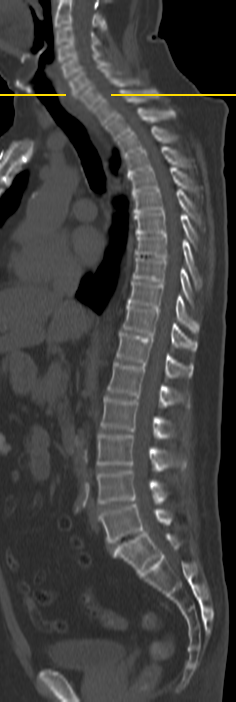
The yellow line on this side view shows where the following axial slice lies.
The line runs through the body of C7.
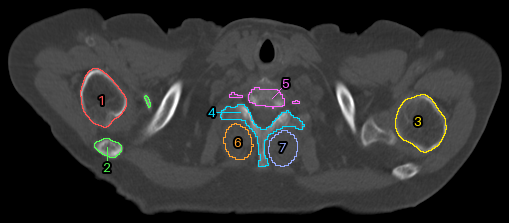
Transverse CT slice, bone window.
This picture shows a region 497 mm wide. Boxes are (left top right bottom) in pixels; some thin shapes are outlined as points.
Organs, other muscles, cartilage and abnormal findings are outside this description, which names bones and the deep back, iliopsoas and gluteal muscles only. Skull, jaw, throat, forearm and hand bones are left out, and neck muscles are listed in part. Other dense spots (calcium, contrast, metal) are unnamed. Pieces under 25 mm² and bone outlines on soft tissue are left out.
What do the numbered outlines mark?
1: right humerus
2: right scapula
3: left humerus
4: T1 vertebra
5: C7 vertebra
6: right deep back muscles (part)
7: left deep back muscles (part)
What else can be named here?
Part of C6: (258 78 274 83)
Left clavicle: (337 83 357 135)
Right clavicle: (140 82 180 138)
Left scapula: (360 117 397 146) and (393 163 419 178)